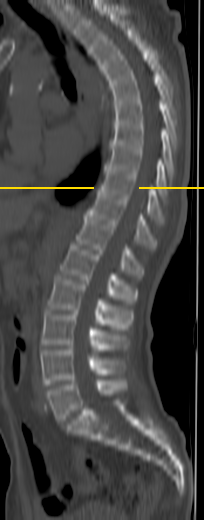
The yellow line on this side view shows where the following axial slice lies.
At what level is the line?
Level: T10.
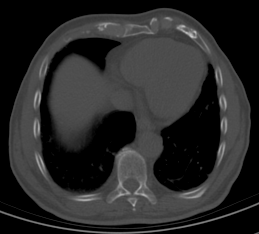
Axial CT, bone window.
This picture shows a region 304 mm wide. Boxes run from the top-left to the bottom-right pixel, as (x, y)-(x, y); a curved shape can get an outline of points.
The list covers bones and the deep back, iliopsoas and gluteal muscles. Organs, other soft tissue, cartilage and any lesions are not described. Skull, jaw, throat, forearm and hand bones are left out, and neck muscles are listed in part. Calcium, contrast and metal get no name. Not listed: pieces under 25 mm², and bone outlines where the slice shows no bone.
[{"structure": "part of T9", "location": "(128, 198)-(136, 206)"}, {"structure": "T10 vertebra", "location": "(106, 150)-(156, 203)"}, {"structure": "left 5th rib", "location": "(187, 29)-(210, 54)"}, {"structure": "left 6th rib", "location": "(216, 68)-(222, 86)"}, {"structure": "left 7th rib", "location": "(219, 96)-(225, 110)"}, {"structure": "left 8th rib", "location": "(221, 118)-(226, 133)"}, {"structure": "left 9th rib", "location": "(217, 143)-(224, 165)"}, {"structure": "left 10th rib", "location": "(174, 187)-(205, 198)"}, {"structure": "right 6th rib", "location": "(39, 59)-(46, 78)"}, {"structure": "right 7th rib", "location": "(34, 91)-(40, 109)"}, {"structure": "right 8th rib", "location": "(34, 120)-(38, 138)"}, {"structure": "right 9th rib", "location": "(35, 154)-(46, 179)"}, {"structure": "right 10th rib", "location": "(74, 194)-(101, 200)"}, {"structure": "sternum", "location": "(122, 24)-(154, 36)"}, {"structure": "left deep back muscles", "location": "(138, 200)-(176, 214)"}, {"structure": "right deep back muscles", "location": "(90, 200)-(128, 213)"}]